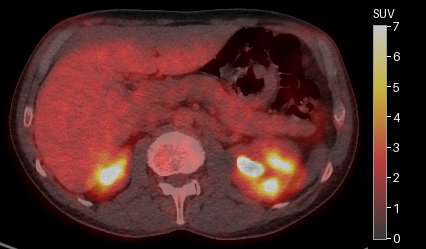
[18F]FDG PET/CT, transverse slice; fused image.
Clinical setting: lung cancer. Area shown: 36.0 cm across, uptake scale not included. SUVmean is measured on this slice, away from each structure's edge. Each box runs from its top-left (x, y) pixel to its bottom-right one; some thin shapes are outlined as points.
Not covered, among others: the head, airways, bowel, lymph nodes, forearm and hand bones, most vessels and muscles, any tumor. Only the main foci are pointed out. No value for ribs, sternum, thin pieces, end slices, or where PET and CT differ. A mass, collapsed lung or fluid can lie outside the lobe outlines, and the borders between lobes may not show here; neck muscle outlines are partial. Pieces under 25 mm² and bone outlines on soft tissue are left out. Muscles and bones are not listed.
The slice passes through the abdomen.
Left kidney, (229, 139) to (299, 195), SUVmean 4.4, well above the liver. Right kidney, (100, 150) to (127, 191), above SUV 7, the top of the scale. The liver is at (34, 24) to (236, 191), SUVmean 1.9. Pancreas outline (191, 75) (216, 79) (243, 109) (298, 119) (305, 125) (304, 132) (240, 131) (225, 123) (214, 105) (201, 95) (188, 95) (174, 103) (166, 101) (165, 98) (178, 95) (166, 82): SUVmean 1.6, below the liver. Spleen at (297, 145) to (327, 188). Stomach (235, 67) to (276, 106): SUVmean 0.8, below the liver. Aorta (174, 109) to (193, 128): SUVmean 1.9, similar to the liver. The inferior vena cava is at (142, 104) to (167, 121), SUVmean 1.6, below the liver. Portal and splenic vein (134, 81) to (177, 98): SUVmean 1.5, below the liver.
Increased uptake in or close to the left kidney lies at (237, 156) to (279, 196) and (267, 152) to (294, 173); brightest of these: peak above SUV 7, the top of the scale. On PET there is increased uptake at (95, 158) to (125, 187), in or next to the right kidney (peak above SUV 7, the top of the scale).